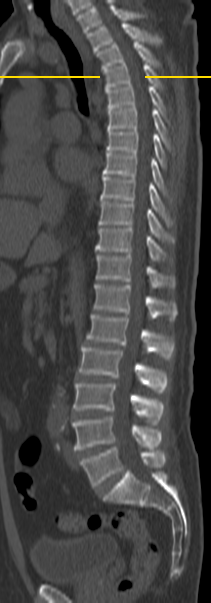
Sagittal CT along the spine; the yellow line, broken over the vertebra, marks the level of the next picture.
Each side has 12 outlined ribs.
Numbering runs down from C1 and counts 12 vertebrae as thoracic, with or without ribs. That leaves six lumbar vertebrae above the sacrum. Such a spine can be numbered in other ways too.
The line runs through the body of T4.
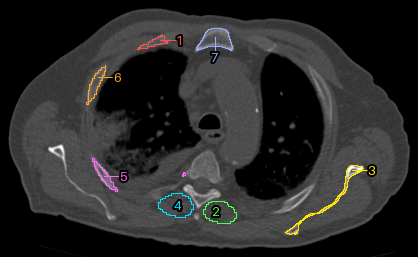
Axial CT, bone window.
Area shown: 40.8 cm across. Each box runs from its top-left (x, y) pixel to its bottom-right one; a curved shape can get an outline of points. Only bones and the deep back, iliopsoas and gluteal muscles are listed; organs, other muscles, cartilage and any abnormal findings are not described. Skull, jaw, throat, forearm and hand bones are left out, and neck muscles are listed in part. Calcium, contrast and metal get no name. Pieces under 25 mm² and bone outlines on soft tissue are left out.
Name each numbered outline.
1: right 2nd rib
2: left deep back muscles
3: left scapula
4: right deep back muscles
5: right 4th rib
6: right 3rd rib
7: sternum
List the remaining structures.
T4 vertebra: (188, 150) to (219, 183) and (183, 186) to (221, 206)
Left 2nd rib: (266, 44) to (279, 52)
Left 3rd rib: outline (309, 67) (318, 73) (327, 87) (331, 102) (331, 123) (326, 118) (322, 98)
Left 4th rib: outline (312, 184) (313, 186) (308, 194) (296, 206) (288, 211) (274, 212) (283, 205) (286, 199) (297, 195)
Right 5th rib: (150, 190) to (160, 197)
Right scapula: outline (59, 144) (64, 148) (69, 178) (85, 192) (97, 196) (113, 218) (107, 216) (105, 208) (95, 197) (80, 191) (68, 180) (61, 159) (48, 150) (49, 147)